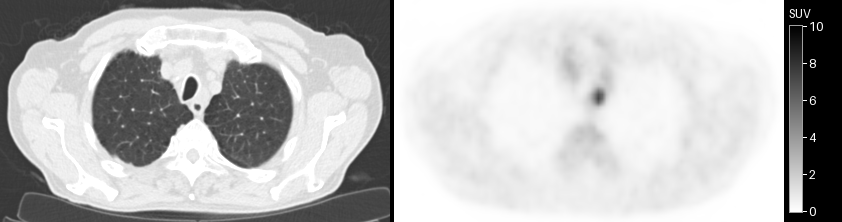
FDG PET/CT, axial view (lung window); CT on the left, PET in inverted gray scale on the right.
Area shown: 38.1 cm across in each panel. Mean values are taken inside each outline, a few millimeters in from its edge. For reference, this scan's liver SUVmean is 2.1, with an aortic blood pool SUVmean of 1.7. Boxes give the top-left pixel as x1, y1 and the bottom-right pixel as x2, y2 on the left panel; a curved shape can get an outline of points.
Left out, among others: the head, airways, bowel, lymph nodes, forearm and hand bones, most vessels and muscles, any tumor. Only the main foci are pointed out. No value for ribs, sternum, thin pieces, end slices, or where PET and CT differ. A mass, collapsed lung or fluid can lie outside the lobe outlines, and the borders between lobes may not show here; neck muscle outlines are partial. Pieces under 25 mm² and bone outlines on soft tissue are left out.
Chest.
Anatomy and uptake:
Left lower lobe: x1=228 y1=158 x2=251 y2=168
Left upper lobe: x1=204 y1=59 x2=291 y2=166; SUVmean about 0.3, well below the liver
Right upper lobe: x1=92 y1=50 x2=193 y2=166; SUVmean about 0.3, well below the liver
Left deep back muscles: x1=197 y1=173 x2=228 y2=194; SUVmean about 0.7
Right deep back muscles: x1=154 y1=172 x2=187 y2=195; SUVmean about 0.8
Left scapula: outline 340,113 345,119 330,130 313,170 314,178 322,182 321,186 309,190 308,177 302,174 289,180 289,184 274,198 271,189 292,173 302,170 320,149 325,119; SUVmean about 0.8
Right scapula: outline 45,117 63,122 67,151 87,174 117,192 112,199 93,186 80,194 67,187 78,180 78,171 64,152 58,132 43,124; SUVmean about 1.0
Sternum: x1=165 y1=24 x2=223 y2=48
Vertebrae (parts of two levels): x1=177 y1=119 x2=211 y2=142 and x1=164 y1=143 x2=227 y2=183; SUVmean about 1.3
Right ribs: x1=137 y1=32 x2=153 y2=54 and x1=89 y1=56 x2=108 y2=89 and x1=86 y1=124 x2=96 y2=148 and x1=163 y1=138 x2=177 y2=156 and x1=102 y1=161 x2=127 y2=175
Left ribs: x1=234 y1=33 x2=260 y2=62 and x1=281 y1=67 x2=300 y2=100 and x1=283 y1=138 x2=294 y2=160 and outline 213,141 218,152 235,167 272,171 274,174 265,181 249,179 244,171 220,163 212,157 209,146
There is a focus of increased uptake in the chest, near the midline, next to the left upper lobe (peak SUV 7.2 in this picture), at x1=197 y1=87 x2=211 y2=105.